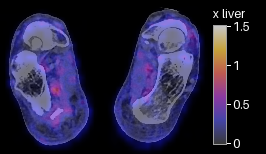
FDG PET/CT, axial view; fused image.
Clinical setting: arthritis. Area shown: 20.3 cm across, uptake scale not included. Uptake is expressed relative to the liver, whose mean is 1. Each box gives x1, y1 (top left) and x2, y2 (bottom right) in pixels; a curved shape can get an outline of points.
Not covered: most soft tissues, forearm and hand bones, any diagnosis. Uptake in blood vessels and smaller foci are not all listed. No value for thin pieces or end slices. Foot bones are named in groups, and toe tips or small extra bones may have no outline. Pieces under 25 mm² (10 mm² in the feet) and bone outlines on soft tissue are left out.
Ankle or foot level.
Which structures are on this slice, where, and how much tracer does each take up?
Left tarsal bones x1=132 y1=18 x2=193 y2=123: mean uptake 0.1 times the liver's. Right tarsal bones, x1=14 y1=21 x2=67 y2=114 and x1=51 y1=109 x2=61 y2=118, mean uptake 0.1 times the liver's.